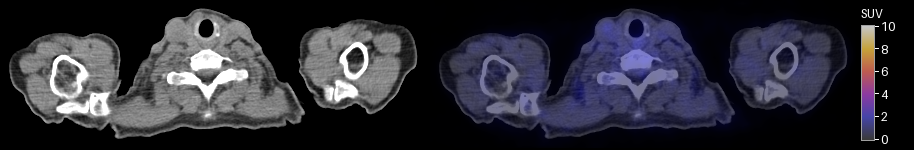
PET/CT with FDG, axial slice; CT on the left, PET fused with CT on the right.
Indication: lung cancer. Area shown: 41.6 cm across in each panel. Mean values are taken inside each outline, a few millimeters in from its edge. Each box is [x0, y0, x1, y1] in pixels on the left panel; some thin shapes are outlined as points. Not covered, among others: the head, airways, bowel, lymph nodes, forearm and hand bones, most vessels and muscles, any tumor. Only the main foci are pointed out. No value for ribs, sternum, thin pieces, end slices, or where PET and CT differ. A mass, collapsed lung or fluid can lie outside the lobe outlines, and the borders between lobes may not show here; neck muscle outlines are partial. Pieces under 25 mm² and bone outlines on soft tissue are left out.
Level of the lower cervical spine.
| Structure | Location | Uptake |
|---|---|---|
| left thyroid lobe | [221, 32, 225, 43] | - |
| right thyroid lobe | [188, 29, 195, 45] | - |
| left deep back muscles (part) | [215, 86, 240, 110] | SUVmean 0.7 |
| right deep back muscles (part) | [170, 88, 200, 110] | SUVmean 0.8 |
| left clavicle | [325, 88, 333, 99] | - |
| right clavicle | [90, 94, 109, 114] | SUVmean 0.9 |
| left humerus | [339, 42, 367, 80] | SUVmean 0.5 |
| right humerus | [50, 55, 89, 99] | SUVmean 0.6 |
| left scapula | [334, 80, 357, 100] | SUVmean 0.5 |
| right scapula | [58, 93, 89, 113] | - |
| vertebrae (parts of two levels) | [190, 50, 231, 67] and outline 227,70 245,70 246,76 217,82 208,98 196,82 173,84 167,81 170,73 189,73 208,86 | SUVmean 1.6 |